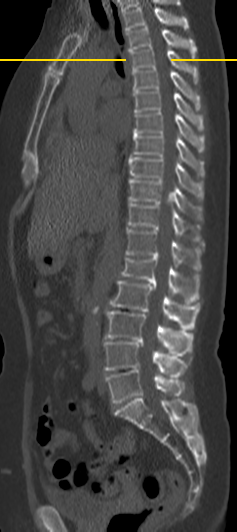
Sagittal CT along the spine; the yellow line, broken over the vertebra, marks the level of the next picture.
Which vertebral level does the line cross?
The slice is at T4.
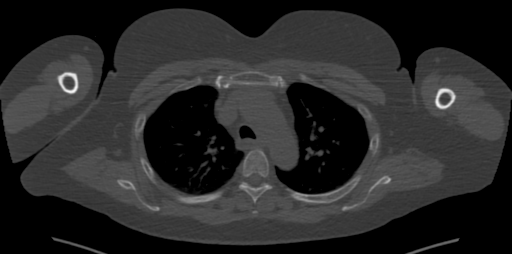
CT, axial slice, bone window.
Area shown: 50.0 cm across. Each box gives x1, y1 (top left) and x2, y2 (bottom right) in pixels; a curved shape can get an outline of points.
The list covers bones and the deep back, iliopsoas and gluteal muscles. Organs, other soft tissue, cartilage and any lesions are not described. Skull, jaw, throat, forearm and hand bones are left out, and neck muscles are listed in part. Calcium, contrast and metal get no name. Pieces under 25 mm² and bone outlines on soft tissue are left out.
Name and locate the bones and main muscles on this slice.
On this slice:
T4 vertebra: x1=243 y1=149 x2=268 y2=176 and x1=238 y1=185 x2=271 y2=201
Left 2nd rib: x1=301 y1=76 x2=320 y2=87
Left 3rd rib: x1=358 y1=105 x2=370 y2=119
Left 4th rib: x1=371 y1=134 x2=377 y2=153
Left 5th rib: outline 358,176 354,187 334,201 303,201 290,193 311,196 327,194 342,188
Right 2nd rib: x1=180 y1=79 x2=200 y2=88
Right 3rd rib: x1=135 y1=114 x2=145 y2=136
Right 4th rib: x1=141 y1=159 x2=154 y2=182
Right 5th rib: x1=178 y1=192 x2=221 y2=202
Sternum: x1=226 y1=70 x2=275 y2=86
Left humerus: x1=434 y1=87 x2=456 y2=109
Right humerus: x1=57 y1=71 x2=78 y2=94
Left scapula: x1=343 y1=175 x2=390 y2=209
Right scapula: x1=118 y1=179 x2=158 y2=210
Left deep back muscles: x1=258 y1=191 x2=291 y2=212
Right deep back muscles: x1=221 y1=193 x2=251 y2=212